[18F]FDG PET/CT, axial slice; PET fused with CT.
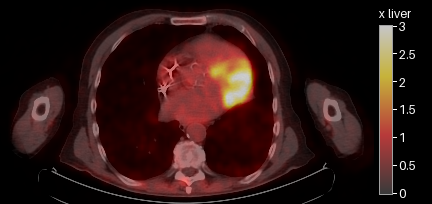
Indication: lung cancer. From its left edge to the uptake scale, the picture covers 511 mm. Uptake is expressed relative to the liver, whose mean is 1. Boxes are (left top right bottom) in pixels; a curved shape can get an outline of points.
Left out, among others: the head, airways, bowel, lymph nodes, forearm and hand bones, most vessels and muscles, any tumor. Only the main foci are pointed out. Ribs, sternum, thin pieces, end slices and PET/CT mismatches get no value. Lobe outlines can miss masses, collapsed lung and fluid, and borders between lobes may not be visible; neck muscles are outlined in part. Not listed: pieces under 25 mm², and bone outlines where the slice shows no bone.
Chest.
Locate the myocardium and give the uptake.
Outline 227,49 241,51 248,59 251,69 244,96 230,105 225,105 224,102 239,86 242,70 238,61 229,58 213,73 205,69 206,64; mean uptake 2.2 times the liver's.
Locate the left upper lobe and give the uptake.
Outline 218,26 234,28 244,35 259,52 268,69 270,93 255,97 258,74 249,54 234,41 222,36 216,29; mean uptake 0.2 times the liver's.
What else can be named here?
Aorta: (186 122 206 141) and (184 67 196 81); mean uptake 0.7 times the liver's
Left humerus: (323 98 340 121); mean uptake 0.3 times the liver's
Right humerus: (32 96 49 120); mean uptake 0.3 times the liver's
Left ribs: (241 28 254 44) and (268 65 273 83) and (273 98 276 112) and (273 122 278 135) and (269 143 275 157) and (202 163 211 174) and (240 171 260 183)
Left atrium: (166 86 222 120); mean uptake 0.8 times the liver's
Right upper lobe: (128 26 175 37)
Right lower lobe: (97 101 182 179); mean uptake 0.3 times the liver's
Left lower lobe: (205 92 272 176); mean uptake 0.4 times the liver's
Right atrium: (157 54 179 90); mean uptake 0.8 times the liver's
Right ventricle: (183 35 228 64); mean uptake 0.7 times the liver's
Right deep back muscles: (152 182 184 192)
Right ribs: (111 36 123 51) and (95 71 100 87) and (91 99 95 112) and (93 123 98 136) and (98 145 105 160) and (166 164 175 175) and (118 175 140 185)
Sternum: (171 17 205 24)
Left ventricle: (199 59 241 101); mean uptake 1.7 times the liver's
Right middle lobe: (96 26 203 116); mean uptake 0.2 times the liver's
Vertebrae (parts of three levels): (176 143 204 168) and (197 171 202 175) and (175 175 203 184) and (186 187 190 192)
Left deep back muscles: (193 181 227 193); mean uptake 0.6 times the liver's